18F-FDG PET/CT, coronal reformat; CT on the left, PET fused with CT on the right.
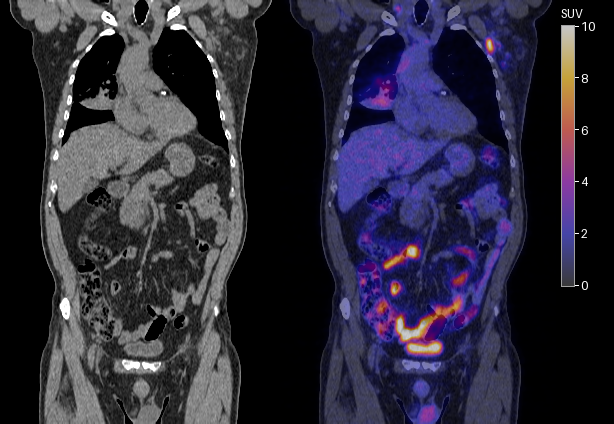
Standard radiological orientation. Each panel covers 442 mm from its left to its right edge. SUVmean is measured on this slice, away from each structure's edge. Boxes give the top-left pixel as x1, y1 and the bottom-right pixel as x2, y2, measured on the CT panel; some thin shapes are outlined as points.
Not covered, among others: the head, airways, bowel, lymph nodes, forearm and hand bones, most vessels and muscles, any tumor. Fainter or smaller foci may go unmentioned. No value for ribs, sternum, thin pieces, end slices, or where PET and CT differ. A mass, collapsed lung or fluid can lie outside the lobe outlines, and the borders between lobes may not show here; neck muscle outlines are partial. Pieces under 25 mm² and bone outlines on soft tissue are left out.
The plane lies in the middle of the trunk.
Bladder, x1=124 y1=341 x2=161 y2=355, peak above the display maximum of SUV 10. The gallbladder is at x1=82 y1=178 x2=97 y2=192, mean SUV 1.6. Liver, x1=57 y1=124 x2=165 y2=211, mean SUV 2.2. Lower lobe of the left lung: x1=218 y1=143 x2=227 y2=149. Lower lobe of the right lung, outline 74,103 78,103 85,109 91,109 92,111 109,111 113,119 74,128 67,133 66,140 62,142, mean SUV 0.5. Middle lobe of the right lung at x1=73 y1=83 x2=97 y2=102 and x1=113 y1=86 x2=116 y2=97. Upper lobe of the left lung, x1=153 y1=28 x2=226 y2=142, mean SUV 0.4. The upper lobe of the right lung is at x1=73 y1=36 x2=123 y2=87, mean SUV 0.7. The pancreas is at outline 158,169 163,169 171,176 171,181 160,187 150,183 144,191 137,217 132,220 122,219 120,206 126,195 129,194 133,184 143,174 151,173, mean SUV 1.7. Stomach with its contents, x1=164 y1=143 x2=193 y2=175, mean SUV 1.9. Left lobe of the thyroid at x1=150 y1=4 x2=153 y2=10. The right lobe of the thyroid is at x1=129 y1=2 x2=133 y2=14. Heart muscle, outline 159,96 174,96 183,101 195,116 195,127 190,132 177,138 159,138 153,134 149,128 147,116 156,128 165,133 180,131 190,123 189,116 179,104 175,102 159,102, mean SUV 0.9. Right atrium, x1=112 y1=94 x2=146 y2=132, mean SUV 1.7. Left ventricle x1=147 y1=99 x2=189 y2=132: mean SUV 1.5. Aorta, x1=121 y1=51 x2=150 y2=106, mean SUV 1.8. The right external iliac or femoral artery is at x1=88 y1=345 x2=94 y2=367. Portal or splenic vein: x1=110 y1=165 x2=116 y2=170. Pulmonary artery x1=141 y1=71 x2=161 y2=89: mean SUV 1.8. Left iliopsoas muscle at x1=201 y1=343 x2=202 y2=352. Right iliopsoas muscle at x1=79 y1=332 x2=83 y2=354. Left pubic bone near the pubic tubercle: x1=142 y1=362 x2=159 y2=369. The right iliac bone is at x1=60 y1=298 x2=68 y2=318, mean SUV 1.1. The right pubic bone near the pubic tubercle is at x1=122 y1=358 x2=138 y2=369. The left clavicle is at x1=168 y1=6 x2=179 y2=18. Right clavicle x1=102 y1=11 x2=115 y2=25: mean SUV 0.8. The right ribs are at x1=100 y1=30 x2=113 y2=35 and x1=86 y1=45 x2=91 y2=52 and x1=73 y1=60 x2=78 y2=67 and x1=70 y1=75 x2=73 y2=83 and x1=67 y1=96 x2=70 y2=104 and x1=65 y1=111 x2=67 y2=119 and x1=59 y1=129 x2=62 y2=138 and x1=53 y1=150 x2=57 y2=158 and x1=51 y1=182 x2=56 y2=190. The left ribs are at x1=170 y1=24 x2=185 y2=29 and x1=195 y1=41 x2=200 y2=48 and x1=206 y1=54 x2=212 y2=61 and x1=212 y1=69 x2=216 y2=78 and x1=216 y1=90 x2=219 y2=100 and x1=220 y1=111 x2=224 y2=119 and x1=225 y1=131 x2=229 y2=140 and x1=230 y1=156 x2=233 y2=166.
Increased uptake in or close to the bladder lies at x1=114 y1=321 x2=161 y2=354; peak above the display maximum of SUV 10.
A focus of increased uptake lies in the chest, left of the midline, at x1=205 y1=38 x2=215 y2=55; peak above the display maximum of SUV 10. Focal uptake in the chest, right of the midline, next to the middle lobe of the right lung and the upper lobe of the right lung, at x1=90 y1=79 x2=115 y2=106: SUV up to 4.8 here. There is a focus of increased uptake in the lower neck, right of the midline (SUV up to 4.5 here), at x1=115 y1=6 x2=120 y2=10. A focus of increased uptake lies in the region below the hip bones, left of the midline, at x1=143 y1=407 x2=151 y2=419; SUV up to 4.4 here. Focal uptake in the chest, right of the midline, next to the aorta and the upper lobe of the right lung, at x1=117 y1=60 x2=124 y2=72: SUV up to 3.4 here.
There is increased uptake outside the named organs at x1=102 y1=244 x2=139 y2=269, x1=96 y1=300 x2=108 y2=314, x1=109 y1=281 x2=121 y2=295 and x1=172 y1=272 x2=187 y2=284 (brightest of these: peak above the display maximum of SUV 10). Uptake is also increased at x1=139 y1=296 x2=181 y2=324 and x1=97 y1=311 x2=124 y2=335 (brightest of these: peak above the display maximum of SUV 10).